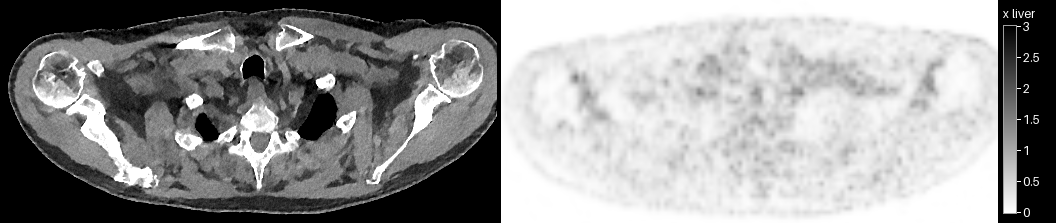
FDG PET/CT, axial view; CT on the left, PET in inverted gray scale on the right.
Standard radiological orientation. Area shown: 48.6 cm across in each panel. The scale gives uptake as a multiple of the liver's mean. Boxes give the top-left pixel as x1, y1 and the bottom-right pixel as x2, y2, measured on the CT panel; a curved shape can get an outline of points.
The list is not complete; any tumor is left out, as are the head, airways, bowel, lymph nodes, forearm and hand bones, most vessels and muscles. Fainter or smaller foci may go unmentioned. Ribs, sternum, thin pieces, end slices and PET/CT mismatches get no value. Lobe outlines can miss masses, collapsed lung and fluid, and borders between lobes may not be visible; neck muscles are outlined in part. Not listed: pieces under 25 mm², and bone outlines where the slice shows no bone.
Level of the thoracic inlet.
Structures:
Left upper lobe: x1=295 y1=88 x2=340 y2=147; mean uptake 0.2 times the liver's
Right upper lobe: x1=191 y1=108 x2=220 y2=142
Left thyroid lobe: x1=250 y1=50 x2=271 y2=67
Right thyroid lobe: x1=232 y1=51 x2=251 y2=65
Left deep back muscles: x1=265 y1=155 x2=298 y2=188; mean uptake 0.4 times the liver's
Right deep back muscles: x1=217 y1=155 x2=253 y2=189; mean uptake 0.4 times the liver's
Left clavicle: x1=275 y1=25 x2=309 y2=50; mean uptake 0.2 times the liver's
Right clavicle: x1=186 y1=29 x2=236 y2=51; mean uptake 0.3 times the liver's
Left humerus: x1=430 y1=40 x2=483 y2=97; mean uptake 0.2 times the liver's
Right humerus: x1=32 y1=49 x2=85 y2=108; mean uptake 0.2 times the liver's
Left scapula: outline 430,83 451,97 451,102 434,109 428,124 386,166 380,180 372,183 378,168 402,148 412,134 416,124 416,100; mean uptake 0.5 times the liver's
Right scapula: outline 83,92 102,105 104,128 120,156 135,169 147,171 149,178 154,176 148,183 150,186 123,182 114,158 81,130 83,118 76,113 65,113 65,109 and x1=89 y1=62 x2=100 y2=71; mean uptake 0.6 times the liver's
Vertebrae (parts of two levels): x1=242 y1=106 x2=278 y2=131 and outline 243,130 250,132 248,143 257,153 268,146 274,132 278,133 282,143 292,143 295,147 293,151 274,152 268,158 262,169 259,189 256,172 248,158 228,151 229,146 240,142; mean uptake 0.7 times the liver's
Right ribs: x1=186 y1=95 x2=202 y2=108 and x1=226 y1=123 x2=240 y2=139 and x1=176 y1=133 x2=202 y2=149 and x1=216 y1=135 x2=221 y2=142
Left ribs: x1=317 y1=75 x2=335 y2=89 and x1=336 y1=112 x2=355 y2=132 and x1=281 y1=129 x2=296 y2=140